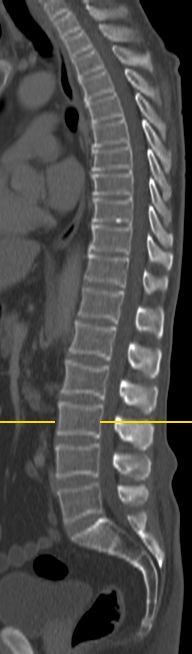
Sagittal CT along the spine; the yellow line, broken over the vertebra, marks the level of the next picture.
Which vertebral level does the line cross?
The line crosses the L3 vertebral body.
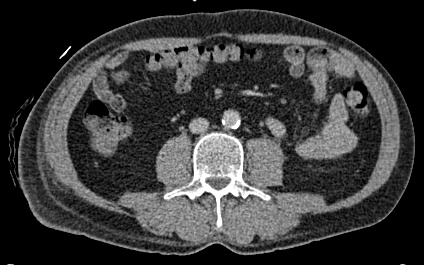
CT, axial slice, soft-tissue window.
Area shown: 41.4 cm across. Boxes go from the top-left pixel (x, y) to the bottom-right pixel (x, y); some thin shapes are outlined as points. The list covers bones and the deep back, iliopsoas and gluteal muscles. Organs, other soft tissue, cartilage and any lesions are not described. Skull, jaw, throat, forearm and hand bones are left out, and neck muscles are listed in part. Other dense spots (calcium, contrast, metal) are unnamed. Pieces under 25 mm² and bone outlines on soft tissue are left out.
On this slice:
L3: outline (211, 133) (223, 133) (238, 139) (243, 150) (241, 180) (269, 196) (262, 198) (248, 194) (242, 197) (240, 191) (236, 195) (232, 192) (221, 195) (218, 201) (220, 226) (217, 226) (216, 196) (212, 192) (204, 191) (193, 198) (186, 194) (165, 198) (167, 193) (181, 189) (193, 180) (194, 147)
Left paraspinal muscles: (225, 198) to (292, 240)
Right paraspinal muscles: (142, 198) to (215, 238)
Left psoas muscle: (247, 139) to (281, 186)
Right psoas muscle: (157, 136) to (190, 183)